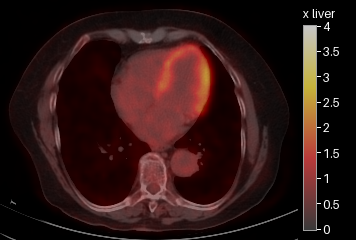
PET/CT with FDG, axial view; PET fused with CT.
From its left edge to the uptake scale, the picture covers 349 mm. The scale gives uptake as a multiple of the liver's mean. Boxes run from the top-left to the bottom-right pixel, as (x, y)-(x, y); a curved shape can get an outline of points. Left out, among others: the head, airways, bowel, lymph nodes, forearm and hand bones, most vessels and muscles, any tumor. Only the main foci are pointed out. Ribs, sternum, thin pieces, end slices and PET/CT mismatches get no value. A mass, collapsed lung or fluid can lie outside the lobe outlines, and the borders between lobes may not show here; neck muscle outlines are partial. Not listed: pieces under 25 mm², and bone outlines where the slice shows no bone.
Chest.
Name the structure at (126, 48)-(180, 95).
Right ventricle, mean uptake 0.8 times the liver's.
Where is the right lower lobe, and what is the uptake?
At (61, 108)-(149, 204); mean uptake 0.3 times the liver's.
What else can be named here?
Left atrium: (135, 106)-(182, 143); mean uptake 0.8 times the liver's
Right middle lobe: (56, 41)-(118, 135); mean uptake 0.3 times the liver's
Left ribs: (230, 71)-(239, 86) and (238, 98)-(245, 116) and (241, 130)-(244, 155) and (176, 198)-(219, 209)
Right atrium: (109, 74)-(150, 122); mean uptake 0.8 times the liver's
Sternum: (135, 33)-(151, 43)
Right ribs: (54, 68)-(62, 81) and (50, 94)-(55, 111) and (55, 129)-(60, 149) and outline (81, 197) (100, 207) (109, 207) (118, 204) (127, 198) (130, 198) (130, 200) (127, 205) (121, 208) (103, 211) (91, 208)
Left ventricle: (154, 54)-(203, 117); mean uptake 0.8 times the liver's
Vertebrae (parts of two levels): (130, 154)-(176, 205) and (149, 201)-(156, 211); mean uptake 0.7 times the liver's
Aorta: (170, 150)-(197, 177); mean uptake 0.8 times the liver's
Left upper lobe: outline (208, 52) (218, 59) (231, 79) (238, 110) (219, 111) (196, 122) (208, 113) (214, 93) (215, 67); mean uptake 0.2 times the liver's
Right deep back muscles: (119, 204)-(146, 217); mean uptake 0.4 times the liver's
Left deep back muscles: (157, 203)-(191, 218); mean uptake 0.4 times the liver's
Left lower lobe: (174, 111)-(240, 203); mean uptake 0.3 times the liver's
Myocardium: outline (185, 47) (195, 48) (203, 56) (210, 80) (208, 97) (203, 107) (195, 117) (187, 121) (183, 118) (197, 103) (204, 83) (201, 65) (192, 54) (187, 53) (179, 59) (169, 84) (153, 99) (152, 97) (170, 61); peak uptake 2.4 times the liver's mean